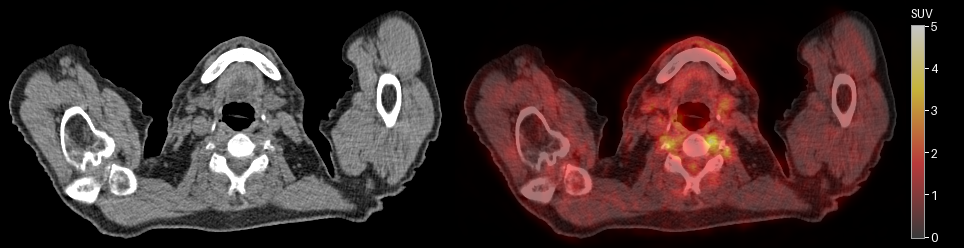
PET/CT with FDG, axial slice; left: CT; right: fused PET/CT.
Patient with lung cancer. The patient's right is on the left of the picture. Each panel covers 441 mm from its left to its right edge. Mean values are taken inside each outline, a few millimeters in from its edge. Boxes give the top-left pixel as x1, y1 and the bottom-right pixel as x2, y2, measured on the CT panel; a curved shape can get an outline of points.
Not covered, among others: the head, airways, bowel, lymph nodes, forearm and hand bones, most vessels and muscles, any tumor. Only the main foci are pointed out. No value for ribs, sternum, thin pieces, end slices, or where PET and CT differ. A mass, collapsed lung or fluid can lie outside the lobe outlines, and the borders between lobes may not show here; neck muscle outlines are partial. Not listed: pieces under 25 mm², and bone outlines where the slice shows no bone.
Level of the middle cervical spine.
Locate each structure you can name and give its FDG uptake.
| Structure | Location | Uptake |
|---|---|---|
| left deep back muscles (part) | x1=246 y1=178 x2=269 y2=200 | SUVmean 1.2 |
| right deep back muscles (part) | x1=206 y1=185 x2=221 y2=197 | - |
| right clavicle | x1=109 y1=165 x2=138 y2=193 | SUVmean 1.4 |
| left humerus | x1=377 y1=74 x2=400 y2=128 | SUVmean 0.8 |
| right humerus | x1=60 y1=107 x2=113 y2=174 | SUVmean 0.7 |
| right scapula | x1=67 y1=155 x2=110 y2=204 | SUVmean 0.8 |
| cervical vertebrae (parts of two levels) | x1=227 y1=135 x2=273 y2=155 and x1=207 y1=141 x2=216 y2=149 and outline 262,153 265,153 267,164 264,169 247,175 242,194 239,190 230,194 230,176 210,166 212,155 217,154 224,158 234,175 241,176 | SUVmean 1.3 |
A focus of increased uptake lies at the level of the middle of the neck, left of the midline, next to the spine, at x1=251 y1=135 x2=261 y2=142; peak SUV 4.3 in this picture. Focal uptake at the level of the middle of the neck, left of the midline, next to the spine, at x1=254 y1=143 x2=261 y2=149: peak SUV 3.6 in this picture. There is a focus of increased uptake at the level of the middle of the neck, right of the midline, next to the spine (peak SUV 3.2 in this picture), at x1=213 y1=141 x2=218 y2=147. At the edge of a vertebra, degenerative change or muscle can take up FDG; infection, inflammation or a tumor can look the same.